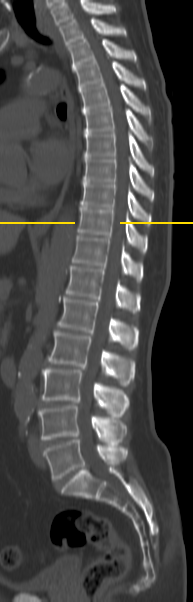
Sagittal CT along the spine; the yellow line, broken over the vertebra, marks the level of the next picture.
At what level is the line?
The line runs through the body of T10.
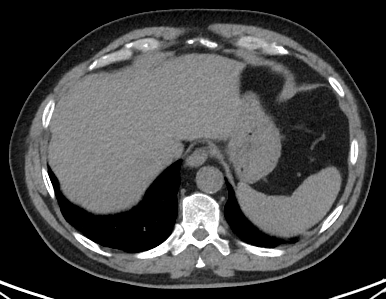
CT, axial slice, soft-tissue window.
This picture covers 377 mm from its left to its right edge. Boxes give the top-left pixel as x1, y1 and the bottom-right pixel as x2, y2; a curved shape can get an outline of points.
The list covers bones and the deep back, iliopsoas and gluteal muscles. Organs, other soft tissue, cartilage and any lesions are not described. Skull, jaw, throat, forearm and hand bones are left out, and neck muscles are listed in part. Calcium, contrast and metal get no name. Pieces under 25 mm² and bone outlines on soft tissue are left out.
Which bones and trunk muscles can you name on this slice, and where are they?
The part of T9 is at x1=197 y1=259 x2=203 y2=267. T10 vertebra at x1=172 y1=194 x2=229 y2=254. The left 7th rib is at x1=329 y1=78 x2=343 y2=96. The left 8th rib is at x1=351 y1=141 x2=357 y2=163. Left 9th rib: x1=320 y1=207 x2=341 y2=232. Left 10th rib at x1=240 y1=243 x2=283 y2=255. The right 7th rib is at x1=43 y1=102 x2=53 y2=127. Right 8th rib: x1=43 y1=171 x2=53 y2=198. Right 9th rib: x1=76 y1=235 x2=110 y2=256. The right 10th rib is at outline 179,225 181,233 163,253 143,258 136,256 165,242. The left deep back muscles are at x1=204 y1=248 x2=264 y2=273. The right deep back muscles are at x1=146 y1=248 x2=195 y2=271.